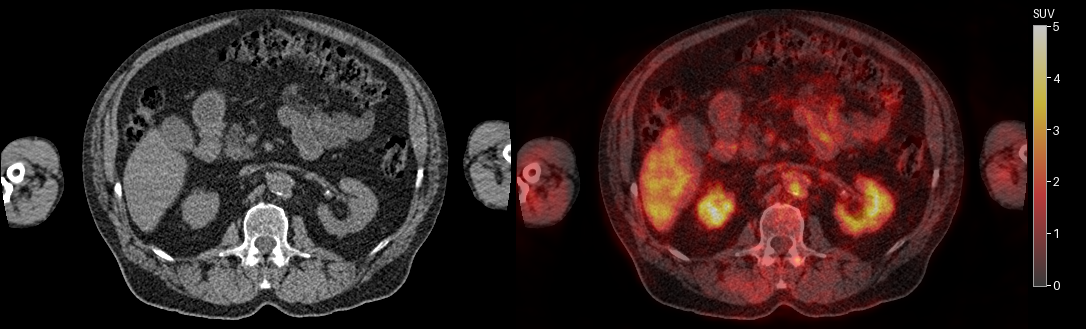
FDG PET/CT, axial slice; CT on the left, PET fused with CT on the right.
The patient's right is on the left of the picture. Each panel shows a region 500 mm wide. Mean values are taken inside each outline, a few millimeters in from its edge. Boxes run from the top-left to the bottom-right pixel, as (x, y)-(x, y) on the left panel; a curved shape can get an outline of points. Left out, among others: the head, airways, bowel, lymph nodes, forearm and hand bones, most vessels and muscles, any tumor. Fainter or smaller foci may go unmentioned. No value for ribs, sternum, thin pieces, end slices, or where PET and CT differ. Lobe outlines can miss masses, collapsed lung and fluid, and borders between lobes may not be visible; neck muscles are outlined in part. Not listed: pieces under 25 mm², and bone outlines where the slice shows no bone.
The slice passes through the abdomen.
Gallbladder (161, 116)-(193, 148): SUVmean 0.7. Left kidney, (317, 177)-(377, 235), SUVmean 2.9. Right kidney (181, 188)-(219, 227): SUVmean 3.6. Liver, (123, 129)-(187, 232), SUVmean 2.4. The pancreas is at (224, 123)-(253, 159), SUVmean 1.0. The stomach is at (194, 91)-(223, 125), SUVmean 1.1. Aorta, (268, 171)-(293, 195), SUVmean 2.3. The inferior vena cava is at (241, 165)-(257, 173). Left deep back muscles (275, 257)-(350, 299): SUVmean 0.7. The right deep back muscles are at (181, 260)-(259, 301), SUVmean 1.0. Left psoas at (294, 217)-(310, 245). Right psoas: (224, 222)-(237, 244). Vertebrae (parts of two levels) outline (260, 203) (270, 203) (282, 209) (287, 219) (287, 244) (308, 256) (292, 255) (283, 264) (280, 256) (272, 252) (277, 240) (263, 233) (253, 240) (257, 252) (251, 254) (247, 264) (243, 264) (241, 257) (234, 253) (220, 255) (243, 244) (246, 214) and (251, 257)-(257, 264) and (274, 257)-(280, 264) and (261, 280)-(268, 287): SUVmean 1.4. Right ribs: (115, 183)-(120, 196) and (152, 246)-(171, 259). Left ribs: (417, 169)-(422, 185) and (372, 239)-(388, 252).
On PET there is increased uptake at (354, 194)-(362, 214), in or next to the left kidney (peak SUV 4.6 in this picture). On PET there is increased uptake at (190, 202)-(206, 221), in or next to the right kidney (peak above SUV 5, the top of the scale).